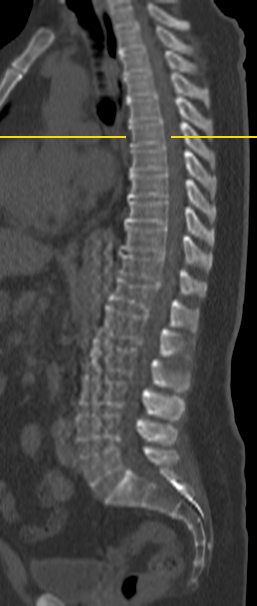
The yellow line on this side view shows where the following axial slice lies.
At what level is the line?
The line crosses the T6 vertebral body.
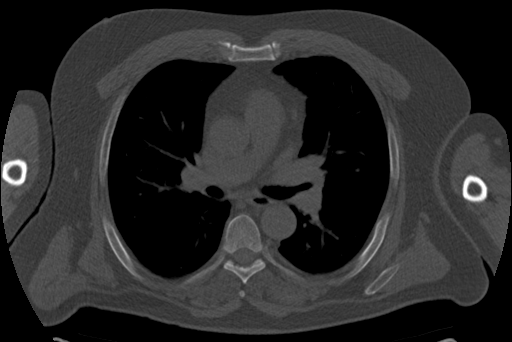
Axial CT, bone window.
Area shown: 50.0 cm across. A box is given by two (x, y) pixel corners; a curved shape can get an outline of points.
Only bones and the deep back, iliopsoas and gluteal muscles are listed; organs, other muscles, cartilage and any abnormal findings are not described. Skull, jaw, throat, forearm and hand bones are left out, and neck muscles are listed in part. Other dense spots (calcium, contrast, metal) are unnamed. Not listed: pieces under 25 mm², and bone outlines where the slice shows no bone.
The T6 vertebra is at (224, 214)-(260, 253) and (223, 262)-(265, 282). The left 5th rib is at (388, 123)-(399, 185). The left 6th rib is at outline (386, 216) (388, 219) (384, 238) (373, 256) (359, 272) (343, 279) (354, 270) (361, 254) (374, 238) (375, 228). Left 7th rib: (264, 247)-(294, 275). Right 5th rib: outline (121, 97) (122, 102) (111, 134) (105, 176) (101, 182) (100, 152) (104, 131). Right 6th rib: outline (104, 219) (113, 228) (126, 255) (130, 257) (134, 272) (140, 278) (129, 272) (115, 255) (104, 230). Right 7th rib at (188, 251)-(224, 281). Sternum: (230, 44)-(271, 61). Left humerus: (462, 174)-(487, 202). Right humerus: (2, 158)-(27, 186). Left scapula: outline (395, 265) (397, 265) (397, 269) (380, 288) (372, 293) (366, 292) (366, 289) (384, 270). Left deep back muscles: (251, 271)-(299, 302). The right deep back muscles are at (194, 273)-(237, 304).